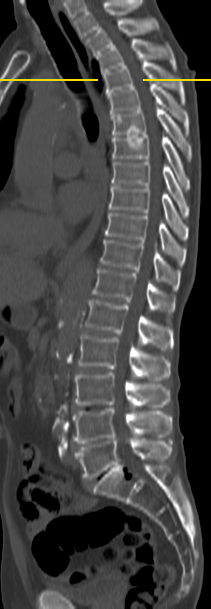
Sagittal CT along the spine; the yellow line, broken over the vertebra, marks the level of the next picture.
The line runs through the body of T4.
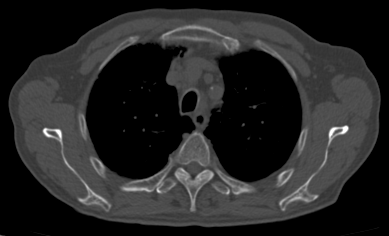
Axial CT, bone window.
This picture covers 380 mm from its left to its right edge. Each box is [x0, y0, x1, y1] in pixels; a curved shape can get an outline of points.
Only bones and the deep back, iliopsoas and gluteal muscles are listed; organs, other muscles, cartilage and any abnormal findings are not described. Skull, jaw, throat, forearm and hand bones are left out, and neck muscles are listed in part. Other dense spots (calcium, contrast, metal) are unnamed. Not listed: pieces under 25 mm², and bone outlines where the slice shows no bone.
The T4 vertebra is at [177, 132, 209, 165] and outline 210,174 213,176 196,192 195,210 191,210 190,194 176,175 195,180. Part of T5: [157, 178, 175, 193] and [213, 183, 229, 193] and [176, 168, 189, 177] and [196, 169, 212, 177]. Left rib 2: [257, 41, 296, 80]. Left rib 3: [297, 129, 306, 156]. Left rib 4: [277, 169, 292, 187]. Left rib 5: outline 213,164 227,177 238,182 241,181 254,190 234,193 215,171. The right rib 2 is at [99, 37, 136, 70]. The right rib 3 is at [79, 114, 85, 139]. Right rib 4 at [91, 157, 105, 177]. Right rib 5 at outline 172,158 175,160 174,164 152,191 121,189 121,186 131,181 143,180 159,173. Sternum at [168, 24, 224, 44]. Left scapula: outline 343,125 348,130 331,141 324,164 308,185 309,191 317,196 310,201 294,200 282,209 279,201 304,183 322,163 329,129. Right scapula at outline 45,127 61,130 67,162 91,189 110,203 107,210 79,200 86,194 86,189 64,162 60,143 43,134. Left paraspinal muscles at [199, 188, 229, 208]. Right paraspinal muscles at [160, 186, 187, 207].